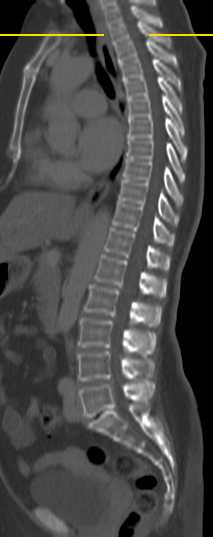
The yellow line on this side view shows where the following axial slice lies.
The line runs through the body of T2.
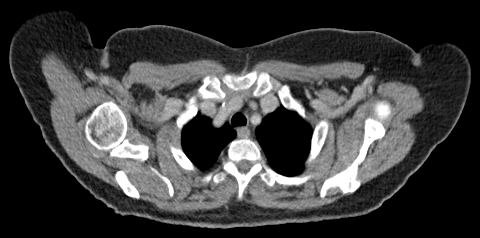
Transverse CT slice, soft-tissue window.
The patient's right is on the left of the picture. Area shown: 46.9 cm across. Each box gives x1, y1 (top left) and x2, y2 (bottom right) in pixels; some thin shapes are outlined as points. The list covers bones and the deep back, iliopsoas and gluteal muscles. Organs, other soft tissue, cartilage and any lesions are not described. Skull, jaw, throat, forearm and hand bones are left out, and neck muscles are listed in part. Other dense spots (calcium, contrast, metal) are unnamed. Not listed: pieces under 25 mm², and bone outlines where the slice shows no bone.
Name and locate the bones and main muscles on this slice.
[{"structure": "T2 vertebra", "location": "x1=228 y1=140 x2=260 y2=160 and x1=224 y1=164 x2=258 y2=194"}, {"structure": "part of T3", "location": "x1=262 y1=173 x2=273 y2=185 and x1=214 y1=173 x2=223 y2=182 and x1=251 y1=166 x2=260 y2=169"}, {"structure": "left 1st rib", "location": "x1=280 y1=87 x2=305 y2=117"}, {"structure": "left 2nd rib", "location": "x1=309 y1=122 x2=326 y2=160"}, {"structure": "left 3rd rib", "location": "x1=261 y1=158 x2=306 y2=183"}, {"structure": "right 1st rib", "location": "x1=176 y1=107 x2=195 y2=127"}, {"structure": "right 2nd rib", "location": "x1=172 y1=148 x2=192 y2=169"}, {"structure": "sternum", "location": "x1=221 y1=73 x2=257 y2=88"}, {"structure": "left clavicle", "location": "x1=254 y1=73 x2=273 y2=94"}, {"structure": "right clavicle", "location": "x1=198 y1=77 x2=224 y2=97"}, {"structure": "left humerus", "location": "x1=374 y1=102 x2=390 y2=121"}, {"structure": "right humerus", "location": "x1=85 y1=102 x2=126 y2=150"}, {"structure": "left scapula", "location": "outline 368,119 380,121 384,133 367,148 358,168 358,186 346,192 336,186 330,187 322,195 325,181 344,170 346,162 352,162 351,154 357,147 352,154 356,156"}, {"structure": "right scapula", "location": "x1=110 y1=139 x2=147 y2=161 and x1=114 y1=170 x2=138 y2=197 and x1=151 y1=167 x2=173 y2=196"}, {"structure": "left deep back muscles", "location": "x1=247 y1=178 x2=272 y2=200"}, {"structure": "right deep back muscles", "location": "x1=210 y1=176 x2=237 y2=197"}]